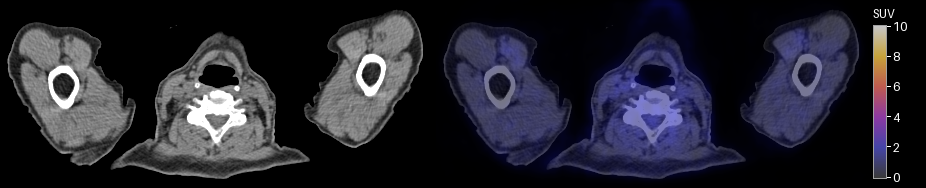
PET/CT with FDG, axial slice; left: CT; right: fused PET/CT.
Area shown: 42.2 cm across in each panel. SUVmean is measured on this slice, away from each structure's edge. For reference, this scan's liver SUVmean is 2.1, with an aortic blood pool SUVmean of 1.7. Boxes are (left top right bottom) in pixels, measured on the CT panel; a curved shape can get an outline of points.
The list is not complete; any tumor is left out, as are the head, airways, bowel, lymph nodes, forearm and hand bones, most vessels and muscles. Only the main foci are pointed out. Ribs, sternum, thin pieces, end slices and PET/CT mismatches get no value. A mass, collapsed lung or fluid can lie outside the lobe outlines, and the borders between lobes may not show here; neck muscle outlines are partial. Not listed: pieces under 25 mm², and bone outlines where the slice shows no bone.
Middle of the neck.
Outlined structures:
Left deep back muscles (part): (227 137 237 146)
Left humerus: (356 53 385 97); SUVmean 0.5
Right humerus: (49 65 78 109); SUVmean 0.4
Cervical vertebrae (parts of two levels): (210 91 229 98) and (187 96 245 141); SUVmean 1.6